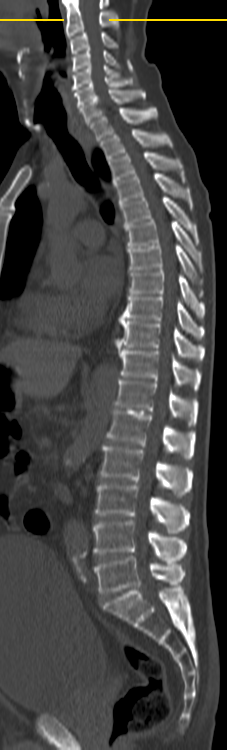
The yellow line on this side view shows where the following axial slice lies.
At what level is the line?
The slice is at C2.
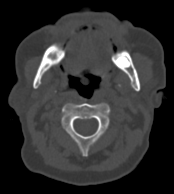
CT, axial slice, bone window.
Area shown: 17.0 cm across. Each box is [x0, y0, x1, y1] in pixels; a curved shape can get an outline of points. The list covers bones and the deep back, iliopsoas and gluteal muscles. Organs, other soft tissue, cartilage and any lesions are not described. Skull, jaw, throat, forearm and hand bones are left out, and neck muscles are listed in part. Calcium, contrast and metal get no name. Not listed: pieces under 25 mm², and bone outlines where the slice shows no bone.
On this slice:
C2 vertebra: [62, 103, 109, 157]